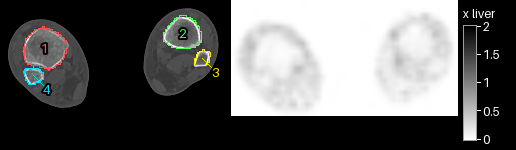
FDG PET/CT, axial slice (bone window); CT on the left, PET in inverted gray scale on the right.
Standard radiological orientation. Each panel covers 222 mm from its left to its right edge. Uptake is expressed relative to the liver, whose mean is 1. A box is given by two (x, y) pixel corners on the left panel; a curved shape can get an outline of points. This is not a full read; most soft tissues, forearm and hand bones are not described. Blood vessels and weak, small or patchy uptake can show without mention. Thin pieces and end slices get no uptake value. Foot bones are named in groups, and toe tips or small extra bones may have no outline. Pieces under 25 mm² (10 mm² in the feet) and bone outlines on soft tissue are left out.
The slice passes through the lower legs.
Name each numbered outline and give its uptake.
1: right tibia, about 0.1 x liver
2: left tibia, about 0.1 x liver
3: left fibula
4: right fibula, about 0.2 x liver